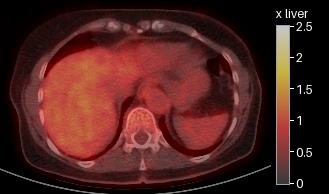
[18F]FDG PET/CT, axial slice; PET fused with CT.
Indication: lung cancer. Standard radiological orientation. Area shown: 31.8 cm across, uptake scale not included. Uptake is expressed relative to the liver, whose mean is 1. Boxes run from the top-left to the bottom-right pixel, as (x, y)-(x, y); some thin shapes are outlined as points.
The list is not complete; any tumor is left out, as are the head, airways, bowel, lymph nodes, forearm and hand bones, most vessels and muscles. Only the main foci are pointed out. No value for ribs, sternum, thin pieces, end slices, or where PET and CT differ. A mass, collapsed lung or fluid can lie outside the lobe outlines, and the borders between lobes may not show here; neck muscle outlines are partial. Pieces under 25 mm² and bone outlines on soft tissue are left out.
Lower chest and upper abdomen.
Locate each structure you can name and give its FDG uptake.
[{"structure": "liver", "location": "(44, 51)-(135, 155)", "uptake": "mean uptake on this slice 1.0 times the whole liver's mean"}, {"structure": "left lower lobe", "location": "outline (162, 117) (168, 135) (185, 149) (199, 151) (217, 145) (204, 154) (183, 153) (165, 139) (159, 126) (159, 120)"}, {"structure": "right lower lobe", "location": "(89, 119)-(121, 159) and (122, 99)-(130, 114)"}, {"structure": "right middle lobe", "location": "outline (78, 35) (84, 35) (90, 42) (89, 45) (63, 55) (46, 71) (55, 54)"}, {"structure": "left upper lobe", "location": "(219, 55)-(227, 66)"}, {"structure": "spleen", "location": "(173, 114)-(227, 148)", "uptake": "mean uptake 0.7 times the liver's"}, {"structure": "stomach", "location": "(171, 68)-(209, 109)", "uptake": "mean uptake 0.7 times the liver's"}, {"structure": "myocardium", "location": "(178, 46)-(199, 69)"}, {"structure": "right ventricle", "location": "(138, 43)-(182, 70)"}, {"structure": "aorta", "location": "(146, 90)-(168, 113)", "uptake": "mean uptake 0.7 times the liver's"}, {"structure": "inferior vena cava", "location": "(112, 85)-(126, 98)"}, {"structure": "left deep back muscles", "location": "(146, 150)-(184, 168)", "uptake": "mean uptake 0.3 times the liver's"}, {"structure": "right deep back muscles", "location": "(99, 151)-(138, 170)", "uptake": "mean uptake 0.3 times the liver's"}, {"structure": "vertebrae (parts of two levels)", "location": "(123, 107)-(159, 151) and (140, 161)-(145, 169)", "uptake": "mean uptake 0.9 times the liver's"}, {"structure": "right ribs", "location": "(39, 64)-(45, 78) and (38, 90)-(42, 101) and (40, 111)-(43, 123) and (120, 134)-(123, 141) and (47, 139)-(59, 155) and (78, 161)-(94, 167)"}, {"structure": "left ribs", "location": "(194, 33)-(203, 41) and (223, 53)-(231, 63) and (233, 72)-(237, 82) and (234, 93)-(237, 104) and (228, 118)-(236, 135) and (158, 132)-(168, 146) and (190, 155)-(209, 162)"}]